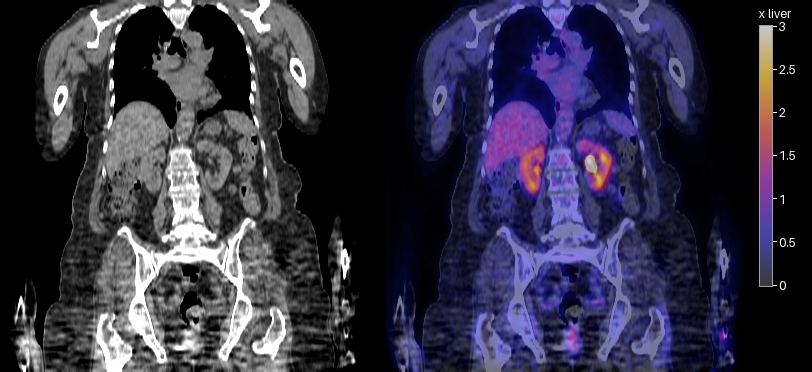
PET/CT with FDG, coronal slice; left: CT; right: fused PET/CT.
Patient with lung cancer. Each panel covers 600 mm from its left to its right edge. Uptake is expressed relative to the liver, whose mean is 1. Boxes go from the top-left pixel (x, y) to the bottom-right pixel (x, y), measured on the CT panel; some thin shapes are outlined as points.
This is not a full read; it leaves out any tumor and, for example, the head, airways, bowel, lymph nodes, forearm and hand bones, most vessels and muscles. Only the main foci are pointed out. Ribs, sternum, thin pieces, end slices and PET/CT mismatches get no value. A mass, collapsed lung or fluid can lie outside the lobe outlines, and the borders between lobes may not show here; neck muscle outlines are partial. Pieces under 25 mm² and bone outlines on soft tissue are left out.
The plane lies in the middle of the trunk.
| Structure | Location | Uptake |
|---|---|---|
| left kidney | (197, 141) to (231, 190) | about 1.8 x liver |
| right kidney | (141, 147) to (165, 193) | about 1.8 x liver |
| liver | (107, 103) to (167, 177) | here 1.1 times the whole liver's mean |
| lower lobe of the left lung | (197, 78) to (250, 121) | about 0.4 x liver |
| lower lobe of the right lung | (114, 75) to (176, 127) | about 0.4 x liver |
| middle lobe of the right lung | (114, 63) to (156, 80) | about 0.3 x liver |
| upper lobe of the left lung | (190, 6) to (249, 90) | about 0.2 x liver |
| upper lobe of the right lung | (114, 6) to (173, 68) | about 0.2 x liver |
| spleen | (225, 109) to (255, 133) | about 0.8 x liver |
| stomach with its contents | (204, 122) to (220, 133) | about 0.5 x liver |
| heart muscle | (206, 91) to (219, 102) | - |
| left atrium | (168, 69) to (204, 99) | about 0.8 x liver |
| aorta | (177, 106) to (194, 143) and (185, 31) to (201, 43) | about 0.8 x liver |
| pulmonary artery | (157, 59) to (178, 68) and (190, 50) to (204, 62) | about 0.8 x liver |
| left gluteus maximus | (273, 275) to (283, 305) | - |
| left gluteus medius | (242, 231) to (277, 302) | about 0.3 x liver |
| right gluteus medius | (96, 238) to (131, 315) | about 0.3 x liver |
| right gluteus minimus | (119, 300) to (128, 312) | - |
| left psoas muscle | (199, 172) to (219, 224) | about 0.3 x liver |
| right psoas muscle | (154, 181) to (167, 230) | about 0.4 x liver |
| left iliac bone, acetabulum and ischium | outline (245, 219) (252, 219) (255, 222) (254, 227) (250, 227) (243, 234) (238, 247) (242, 275) (241, 293) (249, 300) (251, 318) (242, 328) (236, 343) (230, 347) (227, 358) (220, 358) (220, 347) (228, 340) (232, 313) (237, 299) (237, 284) (225, 274) (225, 263) (229, 241) (239, 233) | about 0.5 x liver |
| right iliac bone, acetabulum and ischium | outline (124, 225) (132, 234) (135, 243) (149, 253) (150, 262) (154, 266) (154, 277) (146, 284) (143, 291) (143, 299) (156, 343) (165, 350) (165, 362) (158, 362) (154, 350) (145, 343) (142, 334) (133, 327) (129, 318) (130, 306) (136, 293) (136, 256) (129, 241) (125, 240) (124, 237) (119, 237) (117, 233) (119, 228) (123, 228) | about 0.5 x liver |
| sacrum | (168, 244) to (227, 271) and (150, 250) to (163, 274) | about 0.7 x liver |
| left femur | (253, 309) to (285, 362) | about 0.2 x liver |
| right femur | (96, 313) to (131, 371) | about 0.3 x liver |
| left humerus | (290, 59) to (305, 87) | about 0.2 x liver |
| right humerus | (53, 84) to (66, 115) | about 0.3 x liver |
| left scapula | (244, 0) to (269, 33) | about 0.3 x liver |
| right scapula | outline (94, 9) (99, 22) (107, 22) (108, 19) (120, 16) (121, 13) (124, 13) (124, 15) (121, 18) (116, 18) (115, 21) (111, 21) (110, 24) (107, 24) (106, 27) (99, 31) (98, 46) (87, 46) (88, 41) (95, 41) (97, 37) (97, 28) (91, 18) (91, 13) (94, 12) | - |
| vertebrae (parts of 7 levels) | (164, 0) to (174, 2) and (182, 0) to (190, 2) and (170, 9) to (185, 27) and (168, 150) to (193, 168) and (168, 172) to (198, 190) and (172, 191) to (198, 212) and (172, 209) to (203, 230) and (163, 228) to (215, 243) | about 0.7 x liver |
| right ribs | (130, 6) to (143, 15) and (164, 9) to (167, 15) and (116, 22) to (120, 33) and (111, 41) to (115, 52) and (109, 56) to (113, 68) and (110, 78) to (113, 90) and (111, 97) to (113, 105) and (108, 116) to (111, 127) and (103, 141) to (106, 152) and (103, 166) to (105, 177) | - |
| left ribs | (218, 3) to (226, 12) and (187, 6) to (191, 15) and (238, 25) to (243, 33) and (246, 47) to (250, 55) and (250, 66) to (254, 74) and (251, 81) to (255, 90) and (250, 94) to (253, 102) and (254, 116) to (258, 127) and (261, 141) to (264, 149) and (264, 169) to (266, 177) | - |
Increased uptake in or close to the left kidney lies at (206, 156) to (222, 183) and (222, 153) to (228, 162); highest among them: peak above the display maximum of 3 x liver. Increased uptake in or close to the right kidney lies at (150, 181) to (156, 190) and (155, 166) to (159, 174); brightest of these: up to 2.5 x liver.